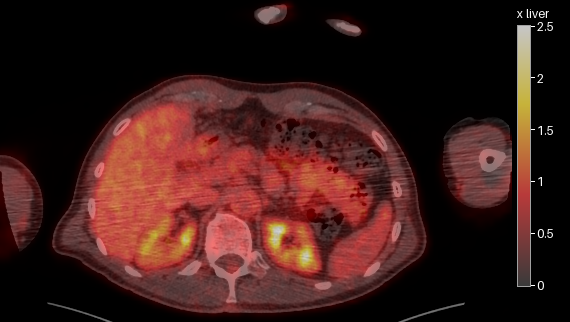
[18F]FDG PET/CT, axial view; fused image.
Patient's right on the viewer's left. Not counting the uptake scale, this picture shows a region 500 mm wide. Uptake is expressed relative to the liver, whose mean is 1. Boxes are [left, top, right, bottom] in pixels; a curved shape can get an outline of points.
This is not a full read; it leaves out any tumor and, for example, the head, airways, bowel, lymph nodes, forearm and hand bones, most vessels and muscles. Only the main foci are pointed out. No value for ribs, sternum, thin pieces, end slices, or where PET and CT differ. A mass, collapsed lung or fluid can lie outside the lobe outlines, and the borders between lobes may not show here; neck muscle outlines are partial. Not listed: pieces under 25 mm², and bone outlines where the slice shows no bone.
The slice passes through the abdomen.
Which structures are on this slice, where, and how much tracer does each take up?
[{"structure": "left adrenal gland", "location": "[264, 199, 275, 207]"}, {"structure": "left kidney", "location": "[264, 219, 320, 271]", "uptake": "mean uptake 1.5 times the liver's"}, {"structure": "right kidney", "location": "[136, 217, 195, 267]", "uptake": "mean uptake 1.3 times the liver's"}, {"structure": "liver", "location": "[96, 104, 203, 262] and [201, 108, 212, 113]", "uptake": "here 1.0 times the whole liver's mean"}, {"structure": "pancreas", "location": "outline 241,145 251,145 263,151 266,159 275,165 284,177 284,193 291,204 285,205 264,189 258,162 254,166 235,167 225,178 223,173 212,170 224,151", "uptake": "mean uptake 0.8 times the liver's"}, {"structure": "spleen", "location": "[327, 200, 392, 278]", "uptake": "mean uptake 0.8 times the liver's"}, {"structure": "stomach", "location": "[198, 125, 232, 153]", "uptake": "mean uptake 0.7 times the liver's"}, {"structure": "aorta", "location": "[230, 190, 258, 215]", "uptake": "mean uptake 0.8 times the liver's"}, {"structure": "inferior vena cava", "location": "[189, 185, 217, 207]", "uptake": "mean uptake 0.8 times the liver's"}, {"structure": "portal and splenic vein", "location": "[186, 171, 223, 179]"}, {"structure": "left deep back muscles", "location": "[238, 274, 310, 302]", "uptake": "mean uptake 0.3 times the liver's"}, {"structure": "right deep back muscles", "location": "[158, 277, 227, 302]", "uptake": "mean uptake 0.3 times the liver's"}, {"structure": "left humerus", "location": "[479, 149, 505, 171]", "uptake": "mean uptake 0.3 times the liver's"}, {"structure": "vertebra", "location": "[206, 214, 265, 302]", "uptake": "mean uptake 0.7 times the liver's"}, {"structure": "right ribs", "location": "[114, 120, 130, 134] and [95, 163, 102, 176] and [89, 200, 94, 217] and [97, 238, 106, 254] and [180, 261, 200, 274] and [126, 266, 140, 276]"}, {"structure": "left ribs", "location": "[372, 131, 387, 150] and [394, 181, 400, 196] and [392, 223, 399, 240] and [254, 252, 267, 268] and [365, 263, 379, 276] and [315, 283, 330, 288]"}]
Increased uptake in or close to the left kidney lies at [272, 226, 283, 244] and [302, 251, 309, 261]; brightest of these: peak above 2.5 times the liver's mean, the top of the scale.